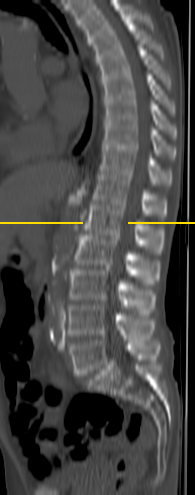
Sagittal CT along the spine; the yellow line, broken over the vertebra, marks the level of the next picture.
Level: L1.
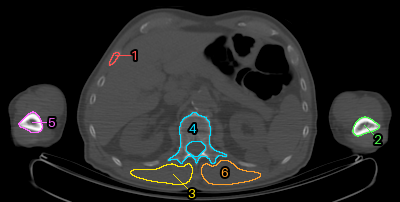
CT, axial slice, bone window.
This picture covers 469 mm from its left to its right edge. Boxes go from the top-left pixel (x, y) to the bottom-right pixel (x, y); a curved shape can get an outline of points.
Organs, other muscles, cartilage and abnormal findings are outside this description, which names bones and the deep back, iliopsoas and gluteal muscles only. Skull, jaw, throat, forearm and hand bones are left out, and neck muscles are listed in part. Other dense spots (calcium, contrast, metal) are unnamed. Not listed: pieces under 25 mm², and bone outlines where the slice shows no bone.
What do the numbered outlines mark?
1: right rib 7
2: left humerus
3: right paraspinal muscles
4: L1
5: right humerus
6: left paraspinal muscles
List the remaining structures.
Left rib 7: (292, 58) to (297, 64)
Left rib 8: (300, 79) to (306, 90)
Left rib 9: (303, 102) to (307, 111)
Left rib 10: (303, 127) to (308, 136)
Left rib 11: (282, 156) to (290, 163)
Left rib 12: (238, 161) to (254, 166)
Right rib 8: (97, 76) to (104, 86)
Right rib 9: (90, 94) to (95, 104)
Right rib 10: (89, 125) to (95, 137)
Right rib 11: (112, 157) to (120, 165)
Right rib 12: (144, 161) to (158, 166)
Left psoas muscle: (216, 127) to (220, 141)
Right psoas muscle: (170, 131) to (174, 143)